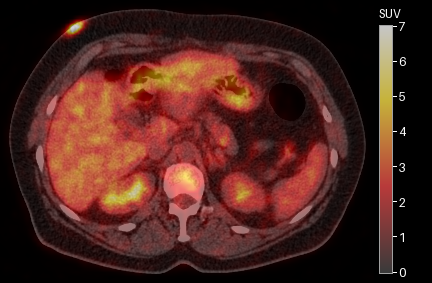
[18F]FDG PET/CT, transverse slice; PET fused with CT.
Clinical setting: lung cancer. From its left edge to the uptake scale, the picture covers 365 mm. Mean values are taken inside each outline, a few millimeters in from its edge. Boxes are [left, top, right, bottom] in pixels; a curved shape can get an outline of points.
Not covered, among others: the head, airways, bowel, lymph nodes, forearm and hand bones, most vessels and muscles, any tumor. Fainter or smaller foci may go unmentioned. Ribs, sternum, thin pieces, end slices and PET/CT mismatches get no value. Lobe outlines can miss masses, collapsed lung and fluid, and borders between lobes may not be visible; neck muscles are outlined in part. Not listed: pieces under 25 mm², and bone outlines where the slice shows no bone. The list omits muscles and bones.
Abdomen.
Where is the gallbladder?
At [117, 108, 136, 123].
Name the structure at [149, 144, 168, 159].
IVC.
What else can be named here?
Aorta: [177, 142, 199, 161]; mean SUV 1.6, below the liver
Left kidney: [221, 173, 263, 212]; mean SUV 2.9, similar to the liver
Portal or splenic vein: [133, 128, 148, 138] and [217, 150, 223, 158]
Stomach with its contents: [209, 73, 263, 112] and [130, 64, 159, 87]; mean SUV 3.4; in or next to it: SUV up to 5.2 here
Liver: [47, 71, 177, 210] and [155, 51, 239, 119]; mean SUV 3.1
Spleen: [270, 144, 326, 220]; mean SUV 2.4, below the liver
Pancreas: [207, 114, 237, 155] and [261, 168, 277, 179]; mean SUV 2.2, below the liver
Right adrenal: [143, 160, 151, 164]
Left adrenal: [207, 153, 225, 170]
Right kidney: [100, 173, 154, 213]; mean SUV 4.0, above the liver
Increased uptake in or close to the right kidney lies at [106, 182, 142, 202]; SUV up to 6.4 here.
Further areas of uptake in the abdomen or pelvis: [68, 23, 80, 32]; peak above the display maximum of SUV 7.